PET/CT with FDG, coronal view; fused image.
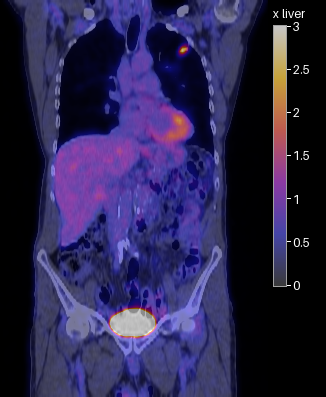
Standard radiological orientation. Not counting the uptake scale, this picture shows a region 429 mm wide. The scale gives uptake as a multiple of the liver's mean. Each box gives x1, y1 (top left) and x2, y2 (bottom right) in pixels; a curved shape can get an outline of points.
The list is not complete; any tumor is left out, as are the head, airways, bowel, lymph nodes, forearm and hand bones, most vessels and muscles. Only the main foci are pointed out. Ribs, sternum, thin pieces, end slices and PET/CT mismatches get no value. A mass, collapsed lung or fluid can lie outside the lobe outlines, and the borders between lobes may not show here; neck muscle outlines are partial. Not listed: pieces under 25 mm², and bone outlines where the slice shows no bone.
The plane lies in the middle of the trunk.
Urinary bladder, x1=115 y1=319 x2=150 y2=333, peak above 3 times the liver's mean, the top of the scale. The liver is at x1=56 y1=134 x2=160 y2=246, here 1.0 times the whole liver's mean. The right lower lobe is at x1=57 y1=125 x2=110 y2=146. Right middle lobe, x1=59 y1=97 x2=117 y2=127, mean uptake 0.2 times the liver's. Left upper lobe x1=147 y1=25 x2=213 y2=152: mean uptake 0.2 times the liver's. The right upper lobe is at x1=59 y1=22 x2=123 y2=108, mean uptake 0.2 times the liver's. Pancreas: x1=149 y1=169 x2=165 y2=177. Stomach, x1=154 y1=144 x2=186 y2=168, mean uptake 0.8 times the liver's. Myocardium at outline 163,106 175,106 176,109 181,109 181,112 188,116 194,128 194,133 189,140 179,140 178,143 164,143 163,140 155,140 152,137 152,134 149,133 149,128 155,134 159,134 160,138 170,138 171,141 174,138 183,138 184,134 189,133 190,128 185,119 181,115 176,115 175,112 162,112. The left atrium is at x1=131 y1=100 x2=140 y2=108 and x1=149 y1=116 x2=152 y2=124. Right atrium, x1=119 y1=106 x2=143 y2=133, mean uptake 0.8 times the liver's. The left ventricle is at x1=151 y1=109 x2=189 y2=140, mean uptake 1.2 times the liver's. The aorta is at x1=115 y1=188 x2=132 y2=240 and x1=131 y1=53 x2=152 y2=74, mean uptake 0.8 times the liver's. Left common iliac artery at x1=124 y1=241 x2=138 y2=255. Left external iliac or femoral artery at x1=163 y1=303 x2=165 y2=308. The right iliac artery is at x1=113 y1=244 x2=123 y2=268. Right external iliac or femoral artery: x1=97 y1=306 x2=99 y2=312. Left external iliac or femoral vein: x1=161 y1=309 x2=165 y2=315. Right external iliac or femoral vein: x1=100 y1=309 x2=103 y2=315. The inferior vena cava is at x1=108 y1=191 x2=116 y2=243 and x1=111 y1=125 x2=134 y2=140, mean uptake 0.7 times the liver's. The pulmonary artery is at x1=132 y1=72 x2=159 y2=93, mean uptake 0.8 times the liver's. Left gluteus medius x1=211 y1=269 x2=225 y2=315: mean uptake 0.3 times the liver's. Right gluteus medius x1=37 y1=281 x2=47 y2=318: mean uptake 0.3 times the liver's. Left gluteus minimus, x1=204 y1=275 x2=216 y2=321, mean uptake 0.3 times the liver's. The right gluteus minimus is at x1=44 y1=272 x2=57 y2=315, mean uptake 0.2 times the liver's. Left iliopsoas outline 203,269 203,274 197,278 197,283 192,293 189,294 185,305 182,305 181,308 174,308 173,312 173,309 169,308 168,297 165,293 165,278 170,278 174,290 178,291 182,284 189,284 and x1=187 y1=331 x2=204 y2=355: mean uptake 0.4 times the liver's. Right iliopsoas, x1=59 y1=275 x2=93 y2=308 and x1=59 y1=338 x2=76 y2=355, mean uptake 0.3 times the liver's. Left ilium, acetabulum and pubic bone, outline 214,247 218,247 221,255 205,281 197,312 194,312 193,315 184,315 178,330 171,330 170,333 161,333 160,330 149,343 145,344 140,352 135,352 133,349 134,338 143,338 144,334 152,331 164,316 170,316 171,313 179,313 180,309 186,308 193,291 196,290 196,284 211,262, mean uptake 0.6 times the liver's. The right ilium, acetabulum and pubic bone are at outline 40,250 44,250 48,265 76,303 80,303 81,306 87,306 88,309 93,309 94,313 104,319 110,330 120,334 121,338 129,338 131,341 130,352 125,355 119,344 116,343 113,334 109,333 108,330 103,330 102,333 93,333 92,330 89,330 87,322 83,321 82,318 70,318 67,315 51,275 48,274 37,258, mean uptake 0.4 times the liver's. Left clavicle: x1=178 y1=6 x2=187 y2=15. The right clavicle is at x1=84 y1=9 x2=93 y2=18. Left femur: x1=181 y1=319 x2=194 y2=333. The right femur is at x1=66 y1=316 x2=88 y2=340, mean uptake 0.3 times the liver's. Left humerus x1=215 y1=0 x2=238 y2=21: mean uptake 0.2 times the liver's. The right ribs are at x1=85 y1=25 x2=94 y2=33 and x1=69 y1=41 x2=75 y2=46 and x1=59 y1=59 x2=63 y2=68 and x1=56 y1=75 x2=60 y2=80 and x1=56 y1=88 x2=59 y2=96 and x1=55 y1=100 x2=58 y2=108 and x1=56 y1=116 x2=59 y2=127 and x1=53 y1=141 x2=56 y2=152 and x1=51 y1=166 x2=54 y2=174 and x1=51 y1=191 x2=53 y2=199. Left ribs: x1=166 y1=25 x2=176 y2=33 and x1=187 y1=38 x2=193 y2=46 and x1=201 y1=56 x2=205 y2=65 and x1=206 y1=72 x2=210 y2=80 and x1=209 y1=88 x2=212 y2=96 and x1=209 y1=103 x2=213 y2=112 and x1=211 y1=122 x2=215 y2=133 and x1=215 y1=153 x2=218 y2=162 and x1=215 y1=178 x2=218 y2=190.
Increased uptake in or close to the urinary bladder lies at x1=109 y1=309 x2=155 y2=337; peak above 3 times the liver's mean, the top of the scale.
Focal uptake in the left lung field, in or next to the left upper lobe, at x1=179 y1=47 x2=187 y2=52: peak uptake 2.8 times the liver's mean.